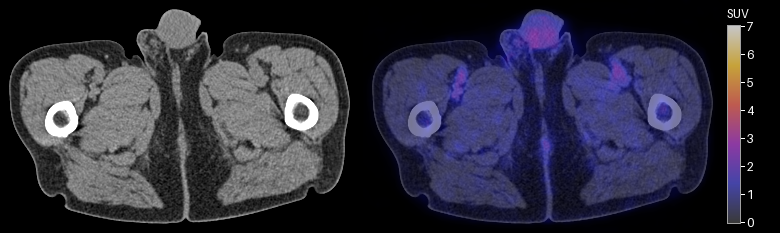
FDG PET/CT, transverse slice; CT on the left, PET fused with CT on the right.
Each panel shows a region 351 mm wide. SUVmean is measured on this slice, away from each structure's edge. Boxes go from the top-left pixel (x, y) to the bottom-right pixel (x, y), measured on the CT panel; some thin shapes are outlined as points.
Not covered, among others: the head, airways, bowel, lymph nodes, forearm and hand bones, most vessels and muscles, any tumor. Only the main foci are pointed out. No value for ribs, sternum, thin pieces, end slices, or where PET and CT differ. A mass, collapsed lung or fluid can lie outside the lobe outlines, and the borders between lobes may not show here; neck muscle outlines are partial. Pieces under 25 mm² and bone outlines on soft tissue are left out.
Upper thighs.
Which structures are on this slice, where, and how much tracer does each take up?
[{"structure": "left gluteus maximus", "location": "(224, 141) to (317, 202)", "uptake": "mean SUV 0.6"}, {"structure": "right gluteus maximus", "location": "(65, 153) to (153, 205)", "uptake": "mean SUV 0.6"}, {"structure": "left femur", "location": "(285, 93) to (318, 130)", "uptake": "mean SUV 1.1"}, {"structure": "right femur", "location": "(45, 101) to (77, 137)", "uptake": "mean SUV 0.9"}]